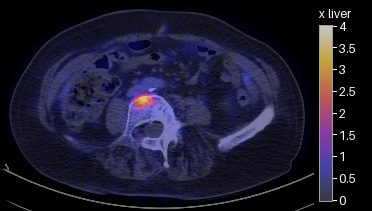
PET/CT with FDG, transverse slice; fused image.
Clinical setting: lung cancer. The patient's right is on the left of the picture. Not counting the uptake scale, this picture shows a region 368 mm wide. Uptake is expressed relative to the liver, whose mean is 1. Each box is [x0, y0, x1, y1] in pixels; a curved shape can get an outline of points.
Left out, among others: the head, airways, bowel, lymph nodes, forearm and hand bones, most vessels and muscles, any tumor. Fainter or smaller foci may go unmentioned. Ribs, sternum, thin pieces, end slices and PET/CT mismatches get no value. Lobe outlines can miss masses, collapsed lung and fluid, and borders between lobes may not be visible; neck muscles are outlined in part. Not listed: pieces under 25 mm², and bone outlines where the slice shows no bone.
Lower abdomen, at the iliac crests.
[{"structure": "aorta", "location": "[144, 78, 155, 89]"}, {"structure": "left common iliac artery", "location": "[159, 82, 163, 86]"}, {"structure": "IVC", "location": "[127, 85, 143, 95]"}, {"structure": "left paraspinal muscles", "location": "[170, 143, 212, 179]", "uptake": "about 0.2 x liver"}, {"structure": "right paraspinal muscles", "location": "[102, 148, 159, 179]", "uptake": "about 0.3 x liver"}, {"structure": "left psoas muscle", "location": "[183, 99, 208, 124]", "uptake": "about 0.3 x liver"}, {"structure": "right psoas muscle", "location": "[106, 100, 125, 133]", "uptake": "about 0.4 x liver"}, {"structure": "left iliac bone", "location": "outline 265,110 271,110 272,116 260,130 230,147 219,146 222,139 248,126", "uptake": "about 0.4 x liver"}, {"structure": "vertebrae (parts of two levels)", "location": "[114, 95, 183, 148] and [141, 135, 170, 152] and [154, 145, 160, 149] and [163, 152, 167, 165]", "uptake": "about 0.7 x liver outside the focus"}]
Focal uptake in the spine, at [134, 94, 152, 106]: up to 3.6 x liver.